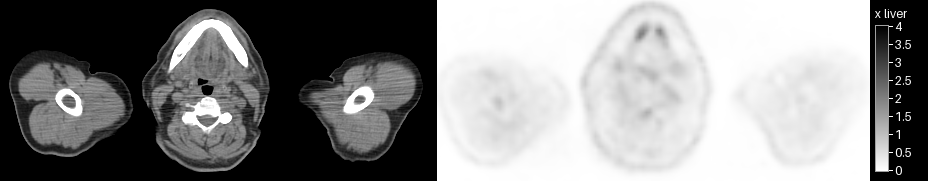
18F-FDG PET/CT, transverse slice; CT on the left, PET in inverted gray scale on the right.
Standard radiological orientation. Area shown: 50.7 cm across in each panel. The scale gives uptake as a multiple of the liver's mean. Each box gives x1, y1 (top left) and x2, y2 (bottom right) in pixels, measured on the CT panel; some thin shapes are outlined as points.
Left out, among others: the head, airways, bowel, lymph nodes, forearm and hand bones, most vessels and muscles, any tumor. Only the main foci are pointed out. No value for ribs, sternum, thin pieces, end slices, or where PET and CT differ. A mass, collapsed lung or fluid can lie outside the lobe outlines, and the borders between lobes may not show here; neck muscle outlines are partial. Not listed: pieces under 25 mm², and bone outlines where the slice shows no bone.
Level of the middle cervical spine.
The left humerus is at x1=344 y1=87 x2=373 y2=112, mean uptake 0.4 times the liver's. Right humerus x1=56 y1=88 x2=81 y2=115: mean uptake 0.6 times the liver's. The cervical vertebrae (parts of two levels) are at x1=200 y1=98 x2=215 y2=106 and outline 198,103 205,111 212,111 217,105 219,114 228,113 230,118 219,121 208,132 197,124 183,121 186,112 192,113 195,110 187,105 194,106.
Focal uptake at the level of the middle of the neck, over 4 cm in front of the spine, near the midline, at x1=199 y1=27 x2=209 y2=39: peak uptake 1.9 times the liver's mean.